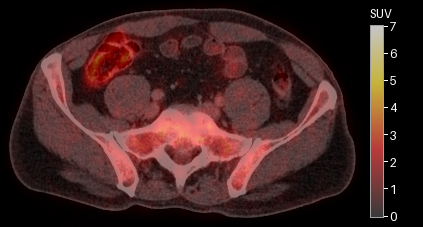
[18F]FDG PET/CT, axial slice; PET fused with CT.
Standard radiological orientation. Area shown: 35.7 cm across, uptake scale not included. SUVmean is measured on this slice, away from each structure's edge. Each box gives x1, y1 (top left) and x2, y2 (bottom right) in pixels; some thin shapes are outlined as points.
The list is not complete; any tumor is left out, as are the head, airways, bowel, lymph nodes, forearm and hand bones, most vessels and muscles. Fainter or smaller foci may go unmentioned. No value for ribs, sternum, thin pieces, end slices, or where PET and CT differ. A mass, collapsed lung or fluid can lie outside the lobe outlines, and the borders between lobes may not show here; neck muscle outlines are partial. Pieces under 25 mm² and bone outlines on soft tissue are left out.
Pelvis.
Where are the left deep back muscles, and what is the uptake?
At x1=187 y1=171 x2=224 y2=203; SUVmean 0.7.
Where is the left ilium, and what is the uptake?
Outline 322,80 328,81 335,90 334,106 300,133 265,154 249,175 244,193 230,197 227,180 253,141 256,138 277,140 297,127 306,117; SUVmean 1.9.
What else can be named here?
Right gluteus medius: outline 38,94 46,97 81,137 103,152 114,171 111,177 104,179 90,173 48,148 36,136 33,103; SUVmean 0.8
Left iliac artery: x1=215 y1=95 x2=223 y2=105
Right iliac vein: x1=142 y1=103 x2=158 y2=117
Right ilium: outline 55,52 61,54 64,97 72,114 96,132 115,132 115,142 131,160 138,178 132,196 119,188 115,167 101,144 79,128 53,97 41,63; SUVmean 1.7
Right iliopsoas: x1=67 y1=77 x2=149 y2=129; SUVmean 0.8
Right iliac artery: x1=152 y1=89 x2=163 y2=99
Sacrum: x1=115 y1=107 x2=251 y2=185; SUVmean 2.3
Left gluteus medius: x1=253 y1=112 x2=332 y2=183; SUVmean 0.7
Right deep back muscles: x1=139 y1=169 x2=174 y2=199; SUVmean 0.7
Left iliac vein: x1=199 y1=101 x2=221 y2=119
Left iliopsoas: x1=222 y1=80 x2=314 y2=137; SUVmean 0.8
Right gluteus maximus: outline 61,166 81,172 109,187 114,193 104,196 88,190 62,176 58,171; SUVmean 0.5
Left gluteus maximus: x1=261 y1=186 x2=285 y2=197